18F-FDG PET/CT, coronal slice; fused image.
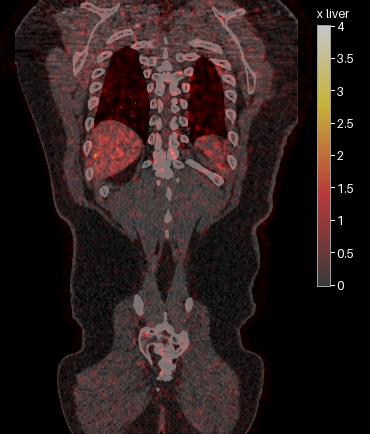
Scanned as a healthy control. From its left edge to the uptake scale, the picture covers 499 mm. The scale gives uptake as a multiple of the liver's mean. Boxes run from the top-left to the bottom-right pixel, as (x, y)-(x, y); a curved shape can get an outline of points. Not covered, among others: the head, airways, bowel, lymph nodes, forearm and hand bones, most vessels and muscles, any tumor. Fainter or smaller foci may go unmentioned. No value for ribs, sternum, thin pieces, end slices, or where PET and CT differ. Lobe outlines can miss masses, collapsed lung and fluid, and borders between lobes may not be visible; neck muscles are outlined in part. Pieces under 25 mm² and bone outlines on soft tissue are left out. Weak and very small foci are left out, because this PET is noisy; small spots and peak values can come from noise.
The plane lies in the back part of the trunk.
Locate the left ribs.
At (190, 40)-(220, 52) and (184, 53)-(199, 61) and (209, 59)-(229, 69) and (183, 67)-(193, 75) and (221, 75)-(234, 86) and (182, 84)-(189, 91) and (224, 89)-(234, 102) and (180, 100)-(186, 107) and (225, 108)-(234, 122) and (178, 117)-(187, 125) and (228, 132)-(236, 146) and (180, 135)-(187, 141) and (227, 155)-(234, 168) and outline (188, 160) (195, 161) (204, 169) (217, 174) (221, 182) (218, 185) (216, 184) (204, 172) (189, 165) (187, 162).
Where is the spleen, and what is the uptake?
At (196, 135)-(224, 171); mean uptake 0.7 times the liver's.
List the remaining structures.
Left lower lobe: (187, 57)-(225, 143); mean uptake 0.4 times the liver's
Right scapula: outline (86, 1) (101, 9) (109, 9) (116, 4) (118, 6) (111, 15) (100, 22) (94, 29) (87, 44) (87, 52) (81, 68) (74, 74) (74, 53) (84, 49) (92, 29) (100, 20) (95, 12) (83, 8) (81, 4); mean uptake 0.4 times the liver's
Liver: (91, 122)-(141, 179); mean uptake on this slice 0.9 times the whole liver's mean
Left gluteus maximus: (177, 308)-(234, 432); mean uptake 0.2 times the liver's
Right lower lobe: (94, 53)-(148, 144); mean uptake 0.4 times the liver's
Right deep back muscles: (112, 173)-(165, 254) and (143, 18)-(162, 64) and (144, 286)-(162, 326); mean uptake 0.1 times the liver's
Left deep back muscles: (171, 169)-(220, 248) and (169, 280)-(184, 329) and (168, 22)-(184, 68); mean uptake 0.2 times the liver's
Right ilium: (133, 295)-(142, 314); mean uptake 0.1 times the liver's
Left ilium: (185, 298)-(191, 310)
Sacrum and coccyx: (139, 314)-(187, 380); mean uptake 0.3 times the liver's
Vertebrae (parts of 11 levels): (164, 38)-(166, 42) and (147, 43)-(151, 46) and (163, 48)-(167, 58) and (176, 53)-(182, 61) and (147, 56)-(154, 65) and (158, 62)-(170, 71) and (151, 72)-(184, 86) and (169, 85)-(180, 96) and (154, 87)-(164, 96) and (171, 98)-(180, 112) and (157, 100)-(162, 110) and (171, 116)-(178, 129) and (157, 119)-(160, 128) and (169, 132)-(179, 159) and (153, 133)-(162, 157) and (152, 152)-(171, 178) and (173, 160)-(182, 168) and (157, 180)-(159, 184) and (167, 188)-(170, 200) and (165, 210)-(170, 222); mean uptake 0.3 times the liver's
Right ribs: (107, 29)-(132, 42) and (130, 41)-(145, 49) and (97, 51)-(111, 61) and (139, 56)-(146, 65) and (92, 67)-(104, 77) and (143, 69)-(150, 77) and (90, 82)-(101, 91) and (147, 84)-(153, 91) and (88, 97)-(97, 109) and (150, 98)-(156, 107) and (149, 114)-(156, 125) and (86, 117)-(93, 131) and (147, 133)-(154, 144) and (84, 141)-(91, 154) and (141, 160)-(150, 168) and (86, 167)-(93, 179) and (100, 186)-(107, 195)
Right upper lobe: (109, 47)-(134, 62)
Left scapula: outline (213, 7) (220, 13) (230, 13) (238, 9) (243, 10) (242, 14) (229, 18) (226, 24) (237, 38) (243, 58) (254, 73) (254, 87) (251, 93) (247, 90) (246, 72) (241, 61) (238, 45) (233, 42) (229, 32) (214, 15); mean uptake 0.5 times the liver's
Right gluteus maximus: (77, 301)-(147, 433); mean uptake 0.2 times the liver's